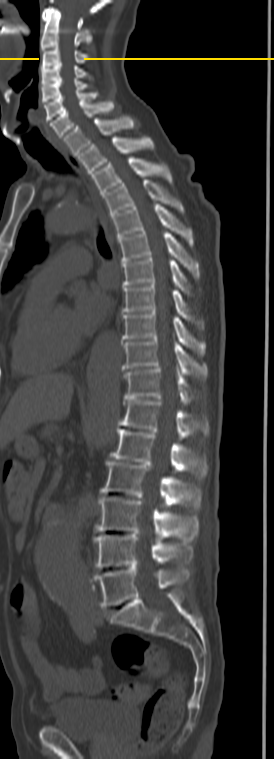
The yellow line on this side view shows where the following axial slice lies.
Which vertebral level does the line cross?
The line crosses the C3 vertebral body.
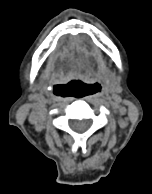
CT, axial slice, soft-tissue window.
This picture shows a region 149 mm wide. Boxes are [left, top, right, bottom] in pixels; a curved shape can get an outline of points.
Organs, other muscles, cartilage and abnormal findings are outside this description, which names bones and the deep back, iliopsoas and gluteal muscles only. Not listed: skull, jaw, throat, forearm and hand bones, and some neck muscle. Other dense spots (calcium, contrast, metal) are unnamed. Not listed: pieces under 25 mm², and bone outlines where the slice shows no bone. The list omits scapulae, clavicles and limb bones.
Structures:
C3 vertebra: outline 74,102 87,103 94,116 100,115 102,106 108,111 104,116 105,124 85,139 85,151 81,145 72,150 74,137 54,125 54,120 64,117 and [49, 109, 57, 113]